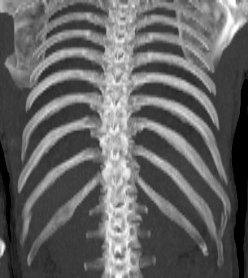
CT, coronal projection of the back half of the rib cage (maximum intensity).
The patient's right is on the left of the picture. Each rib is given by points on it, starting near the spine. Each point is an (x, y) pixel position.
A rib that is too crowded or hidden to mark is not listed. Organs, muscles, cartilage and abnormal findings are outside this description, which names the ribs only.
Right 4th rib: (97, 3) (76, 2)
Right 5th rib: (94, 18) (73, 17) (51, 25)
Right 6th rib: (92, 35) (71, 34) (49, 42)
Right 7th rib: (90, 53) (69, 52) (48, 61)
Right 8th rib: (89, 76) (68, 74) (47, 83)
Right 9th rib: (88, 98) (67, 100) (45, 111)
Right 10th rib: (87, 122) (66, 129) (46, 144)
Right 11th rib: (88, 153) (68, 165) (47, 180)
Right 12th rib: (89, 186) (69, 208) (49, 228)
Left 4th rib: (155, 4) (174, 7)
Left 5th rib: (152, 19) (172, 22)
Left 6th rib: (150, 37) (170, 38)
Left 7th rib: (148, 56) (169, 58) (188, 70)
Left 8th rib: (147, 78) (168, 80) (188, 88)
Left 9th rib: (146, 99) (167, 105) (187, 115)
Left 10th rib: (145, 123) (166, 133) (188, 151)
Left 11th rib: (146, 153) (167, 168) (189, 193)
Left 12th rib: (148, 190) (169, 210) (190, 229)